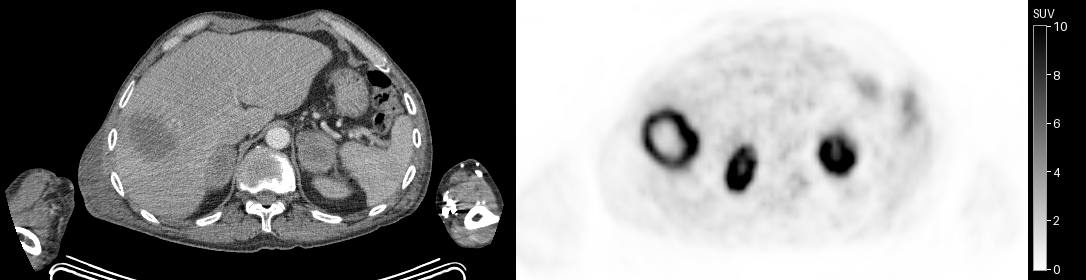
FDG PET/CT, axial view; left: CT; right: PET, darker meaning more uptake.
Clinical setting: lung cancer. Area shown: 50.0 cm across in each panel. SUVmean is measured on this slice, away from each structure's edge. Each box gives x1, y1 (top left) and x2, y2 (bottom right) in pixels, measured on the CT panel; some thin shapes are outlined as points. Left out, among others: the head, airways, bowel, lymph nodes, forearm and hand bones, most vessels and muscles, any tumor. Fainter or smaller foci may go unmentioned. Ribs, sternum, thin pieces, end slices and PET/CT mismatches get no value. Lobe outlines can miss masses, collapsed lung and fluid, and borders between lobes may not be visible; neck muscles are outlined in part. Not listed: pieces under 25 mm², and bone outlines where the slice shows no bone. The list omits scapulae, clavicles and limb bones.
Abdomen.
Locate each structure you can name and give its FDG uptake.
Anatomy and uptake:
- Left kidney: x1=314 y1=178 x2=348 y2=198; SUVmean about 1.6
- Liver: x1=117 y1=31 x2=331 y2=218; SUVmean about 1.4
- Spleen: x1=340 y1=116 x2=411 y2=206; SUVmean about 1.3
- Stomach: x1=331 y1=68 x2=368 y2=117; SUVmean about 2.3
- Aorta: x1=266 y1=127 x2=290 y2=147; SUVmean about 1.6
- Inferior vena cava: x1=223 y1=127 x2=247 y2=143; SUVmean about 1.7
- Portal and splenic vein: x1=349 y1=128 x2=382 y2=143
- Left deep back muscles: x1=274 y1=211 x2=331 y2=238; SUVmean about 0.6
- Right deep back muscles: x1=201 y1=213 x2=257 y2=238; SUVmean about 0.8
- Vertebrae (parts of two levels): outline 283,159 293,175 293,190 275,192 271,189 260,189 251,192 248,189 256,187 261,181 282,181 and x1=246 y1=202 x2=251 y2=209 and x1=249 y1=204 x2=282 y2=231
- Right ribs: x1=120 y1=81 x2=133 y2=106 and x1=109 y1=130 x2=116 y2=149 and x1=111 y1=173 x2=122 y2=194 and x1=141 y1=210 x2=157 y2=221 and x1=197 y1=213 x2=219 y2=224
- Left ribs: x1=377 y1=56 x2=388 y2=70 and x1=405 y1=93 x2=414 y2=114 and x1=414 y1=128 x2=419 y2=146 and x1=403 y1=167 x2=414 y2=187 and x1=369 y1=205 x2=385 y2=215 and x1=314 y1=211 x2=340 y2=221
There is increased uptake at x1=125 y1=106 x2=184 y2=171, x1=301 y1=131 x2=341 y2=177 and x1=208 y1=143 x2=241 y2=193 (highest among them: peak over SUV 10, where the scale ends).